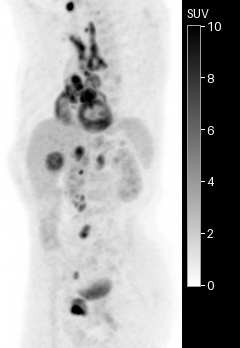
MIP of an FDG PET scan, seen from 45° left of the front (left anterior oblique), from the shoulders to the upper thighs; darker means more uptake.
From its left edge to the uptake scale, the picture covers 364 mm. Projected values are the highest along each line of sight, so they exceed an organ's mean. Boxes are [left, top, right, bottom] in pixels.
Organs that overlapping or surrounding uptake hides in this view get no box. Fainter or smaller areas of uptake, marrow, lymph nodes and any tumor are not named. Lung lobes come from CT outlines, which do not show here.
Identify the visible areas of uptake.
Organs that stand out:
- Heart: [50, 83, 117, 135]; SUV up to 9.1 here
- Spleen: [114, 116, 154, 167]; around SUV 2.1 as projected
- Liver: [23, 115, 94, 201]; around SUV 2.4 as projected
- Right adrenal: [73, 142, 88, 161]; around SUV 6.6 as projected
- Left kidney: [107, 143, 146, 204]; SUV up to 4.1 here
- Right kidney: [58, 145, 94, 203]; SUV up to 4.7 here
- Bladder: [68, 281, 113, 317]; peak above the display maximum of SUV 10
A focus of increased uptake lies in the lower neck, right of the midline, at [64, 0, 76, 12]; peak above the display maximum of SUV 10. Increased uptake in the chest covers [63, 20, 108, 104] (peak above the display maximum of SUV 10). Focal uptake over the left adrenal, at [95, 154, 105, 168]: SUV up to 7.5 here.
Further areas of uptake project over the abdomen or pelvis at [44, 151, 64, 173], [78, 224, 91, 239], [77, 203, 87, 212], [72, 271, 79, 279], [78, 194, 85, 201] and [78, 169, 84, 175]; brightest of these: SUV up to 9.0 here.